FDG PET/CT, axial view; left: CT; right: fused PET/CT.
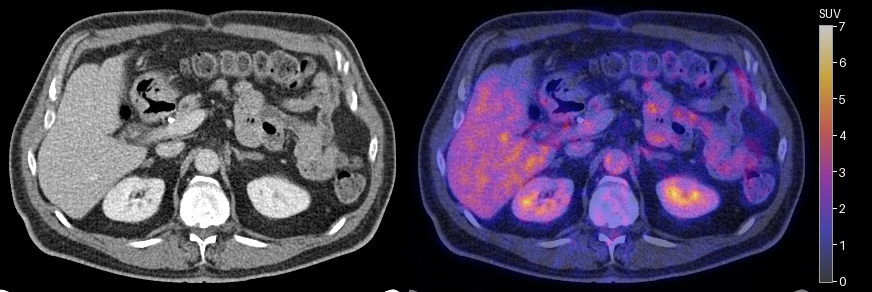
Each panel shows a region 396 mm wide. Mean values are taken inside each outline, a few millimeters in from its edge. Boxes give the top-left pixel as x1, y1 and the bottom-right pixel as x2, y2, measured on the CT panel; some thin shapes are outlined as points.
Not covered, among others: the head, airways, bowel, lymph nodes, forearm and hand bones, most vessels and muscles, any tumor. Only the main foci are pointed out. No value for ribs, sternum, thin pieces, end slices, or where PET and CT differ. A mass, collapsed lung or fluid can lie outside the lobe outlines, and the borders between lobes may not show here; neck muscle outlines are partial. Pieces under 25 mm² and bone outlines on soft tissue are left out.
Abdomen.
Outlined structures:
Left adrenal gland: x1=234 y1=150 x2=262 y2=160
Right adrenal gland: x1=143 y1=157 x2=153 y2=166
Left kidney: x1=247 y1=176 x2=310 y2=218; SUVmean about 3.6, above the liver
Right kidney: x1=103 y1=176 x2=163 y2=221; SUVmean about 3.2, similar to the liver
Liver: x1=38 y1=54 x2=146 y2=218; SUVmean about 2.9 outside the focus
Pancreas: x1=175 y1=94 x2=199 y2=120; SUVmean about 1.8, below the liver
Stomach: x1=131 y1=73 x2=177 y2=107; SUVmean about 1.4, below the liver
Aorta: x1=195 y1=148 x2=219 y2=173; SUVmean about 2.6, similar to the liver
Inferior vena cava: x1=155 y1=141 x2=183 y2=156; SUVmean about 2.0, below the liver
Portal and splenic vein: x1=152 y1=108 x2=205 y2=138; SUVmean about 1.8, below the liver
Left deep back muscles: x1=209 y1=241 x2=283 y2=267; SUVmean about 0.8
Right deep back muscles: x1=121 y1=241 x2=196 y2=266; SUVmean about 1.0
Vertebra: x1=180 y1=191 x2=228 y2=227 and x1=191 y1=236 x2=214 y2=263
Right ribs: x1=50 y1=79 x2=54 y2=98 and x1=46 y1=110 x2=54 y2=126 and x1=27 y1=150 x2=34 y2=172 and x1=55 y1=211 x2=68 y2=226 and x1=131 y1=239 x2=160 y2=246
Left ribs: x1=351 y1=91 x2=356 y2=109 and x1=369 y1=137 x2=376 y2=158 and x1=331 y1=219 x2=345 y2=232 and x1=235 y1=236 x2=266 y2=246
On PET there is increased uptake at x1=257 y1=187 x2=289 y2=204, in or next to the left kidney (peak SUV 5.9 in this picture). Increased uptake in or close to the right kidney lies at x1=112 y1=197 x2=121 y2=206; peak SUV 5.7 in this picture.
A focus of increased uptake lies over the liver, at x1=118 y1=158 x2=124 y2=166; peak SUV 4.6 in this picture.